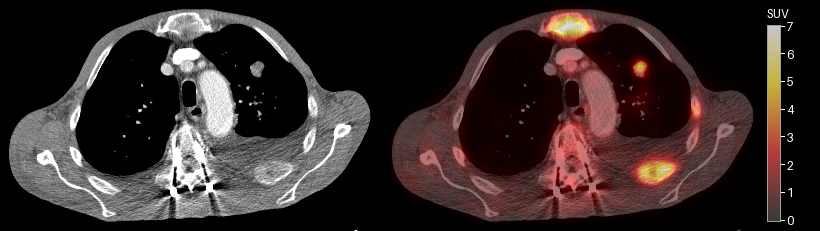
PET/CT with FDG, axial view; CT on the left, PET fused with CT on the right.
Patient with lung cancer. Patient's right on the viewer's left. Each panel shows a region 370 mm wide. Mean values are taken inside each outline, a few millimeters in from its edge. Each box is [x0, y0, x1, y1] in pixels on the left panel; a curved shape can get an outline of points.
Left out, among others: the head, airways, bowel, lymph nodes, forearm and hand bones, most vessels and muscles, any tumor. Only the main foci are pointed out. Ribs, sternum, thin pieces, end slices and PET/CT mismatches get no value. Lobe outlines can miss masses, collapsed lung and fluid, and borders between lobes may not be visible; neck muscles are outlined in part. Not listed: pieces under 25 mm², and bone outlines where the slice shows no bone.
The slice passes through the chest.
[{"structure": "upper lobe of the left lung", "location": "[200, 24, 306, 137]", "uptake": "mean SUV 0.3"}, {"structure": "upper lobe of the right lung", "location": "[78, 32, 179, 175]", "uptake": "mean SUV 0.3"}, {"structure": "aorta", "location": "[201, 74, 232, 136]", "uptake": "mean SUV 1.2"}, {"structure": "left paraspinal muscles", "location": "[199, 195, 222, 204]"}, {"structure": "right paraspinal muscles", "location": "[159, 197, 182, 208]"}, {"structure": "left scapula", "location": "outline 339,124 348,125 349,131 336,139 331,154 324,162 299,181 293,199 280,201 283,195 329,153 334,130"}, {"structure": "right scapula", "location": "outline 45,150 50,151 60,174 68,182 90,190 112,213 104,215 100,202 91,193 67,184 53,165 40,163 37,155"}, {"structure": "sternum", "location": "[162, 13, 209, 41]"}, {"structure": "vertebra", "location": "[173, 132, 195, 160] and [176, 164, 203, 190]", "uptake": "mean SUV 2.0"}, {"structure": "right ribs", "location": "[87, 47, 109, 88] and [70, 107, 80, 128] and [70, 148, 82, 165] and [89, 177, 117, 193]"}, {"structure": "left ribs", "location": "[257, 29, 286, 59] and [309, 97, 317, 114] and [304, 129, 314, 151] and [207, 151, 215, 159] and [252, 161, 295, 181]"}]
There is a focus of increased uptake at the edge of the sternum (peak above the display maximum of SUV 7), at [165, 16, 208, 39]. Focal uptake at the edge of a left rib, at [256, 159, 292, 183]: SUV up to 6.4 here. Focal uptake in the left lung field, in or next to the upper lobe of the left lung, at [251, 60, 262, 74]: SUV up to 5.2 here.